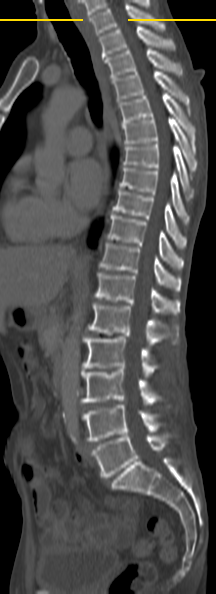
The yellow line on this side view shows where the following axial slice lies.
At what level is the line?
Level: T1.
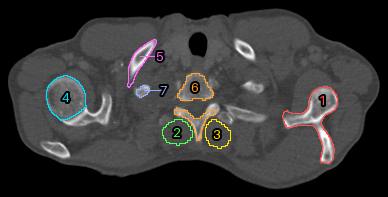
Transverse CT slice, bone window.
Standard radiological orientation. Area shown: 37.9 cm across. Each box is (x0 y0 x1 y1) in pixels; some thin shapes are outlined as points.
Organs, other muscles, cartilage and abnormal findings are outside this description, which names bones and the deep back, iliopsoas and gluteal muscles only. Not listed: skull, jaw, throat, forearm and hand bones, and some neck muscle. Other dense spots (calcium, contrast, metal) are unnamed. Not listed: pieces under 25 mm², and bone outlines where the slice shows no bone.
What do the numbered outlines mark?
1: left scapula
2: right deep back muscles
3: left deep back muscles
4: right humerus
5: right clavicle
6: T1 vertebra
7: right 1st rib
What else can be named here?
Part of T2: (206 102 232 123) and (160 115 168 121)
Left 1st rib: (242 81 262 92)
Left 2nd rib: (224 105 265 121)
Left clavicle: (233 38 255 62)
Right scapula: (62 93 111 126) and (41 141 69 158)